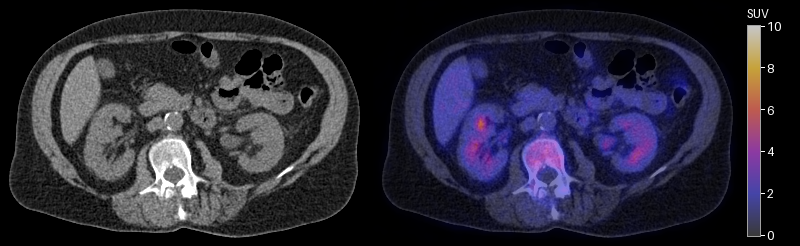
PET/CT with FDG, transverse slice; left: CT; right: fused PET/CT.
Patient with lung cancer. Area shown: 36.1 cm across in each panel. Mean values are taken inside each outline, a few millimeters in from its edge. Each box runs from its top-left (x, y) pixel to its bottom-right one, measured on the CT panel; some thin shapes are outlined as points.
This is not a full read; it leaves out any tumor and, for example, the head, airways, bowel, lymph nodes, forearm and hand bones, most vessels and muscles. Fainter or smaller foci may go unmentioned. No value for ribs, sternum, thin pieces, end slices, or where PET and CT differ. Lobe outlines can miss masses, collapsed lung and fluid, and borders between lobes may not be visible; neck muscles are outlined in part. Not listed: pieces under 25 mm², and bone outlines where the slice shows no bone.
Abdomen.
[{"structure": "gallbladder", "location": "(96, 58) to (113, 77)"}, {"structure": "left kidney", "location": "(236, 112) to (284, 171)", "uptake": "SUVmean about 2.8"}, {"structure": "right kidney", "location": "(83, 103) to (133, 179)", "uptake": "SUVmean about 2.6"}, {"structure": "liver", "location": "(60, 57) to (99, 143)", "uptake": "SUVmean about 2.1"}, {"structure": "pancreas", "location": "(147, 84) to (181, 108)", "uptake": "SUVmean about 1.7"}, {"structure": "aorta", "location": "(163, 112) to (182, 130)", "uptake": "SUVmean about 1.7"}, {"structure": "inferior vena cava", "location": "(148, 117) to (162, 131)"}, {"structure": "left deep back muscles", "location": "(188, 188) to (241, 222)", "uptake": "SUVmean about 0.7"}, {"structure": "right deep back muscles", "location": "(117, 195) to (175, 225)", "uptake": "SUVmean about 0.9"}, {"structure": "left psoas", "location": "(199, 144) to (219, 177)", "uptake": "SUVmean about 1.0"}, {"structure": "right psoas", "location": "(136, 151) to (150, 185)", "uptake": "SUVmean about 0.8"}, {"structure": "vertebrae (parts of two levels)", "location": "(148, 138) to (206, 196) and (142, 186) to (150, 193) and (167, 191) to (172, 196) and (179, 211) to (184, 217)", "uptake": "SUVmean about 3.5"}]
Increased uptake in or close to the left kidney lies at (260, 150) to (268, 161); peak SUV 4.6 in this picture. On PET there is increased uptake at (97, 142) to (105, 153) and (104, 117) to (112, 130), in or next to the right kidney (highest among them: peak SUV 6.5 in this picture).